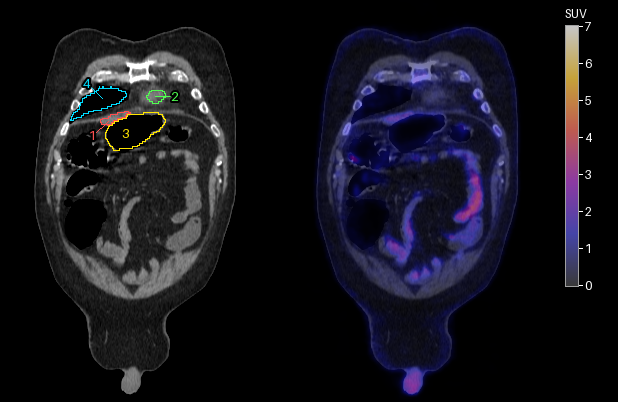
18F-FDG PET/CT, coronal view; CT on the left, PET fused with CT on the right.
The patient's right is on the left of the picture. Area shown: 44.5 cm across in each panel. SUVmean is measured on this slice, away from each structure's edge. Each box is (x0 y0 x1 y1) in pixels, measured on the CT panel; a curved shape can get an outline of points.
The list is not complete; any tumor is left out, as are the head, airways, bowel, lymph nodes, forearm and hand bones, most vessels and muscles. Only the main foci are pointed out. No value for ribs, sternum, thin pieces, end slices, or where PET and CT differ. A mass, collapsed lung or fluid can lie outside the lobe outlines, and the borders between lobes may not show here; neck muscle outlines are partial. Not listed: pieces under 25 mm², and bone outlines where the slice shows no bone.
The plane lies in the front part of the trunk.
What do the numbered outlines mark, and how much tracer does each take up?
1: liver
2: right ventricle
3: stomach, SUVmean 0.4
4: right middle lobe, SUVmean 0.4
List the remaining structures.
Sternum: (129 61 148 83)
Right ribs: (79 86 91 94) and (71 100 78 110) and (60 123 67 134)
Left ribs: (177 72 187 82) and (191 90 200 99) and (199 104 207 113) and (211 125 218 136)